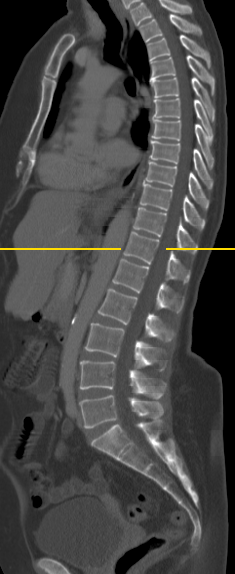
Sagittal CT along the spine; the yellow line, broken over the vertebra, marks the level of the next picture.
The slice is at T12.
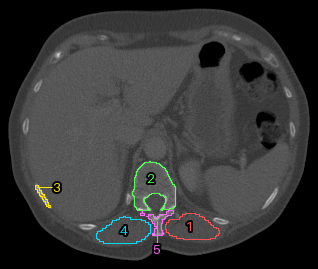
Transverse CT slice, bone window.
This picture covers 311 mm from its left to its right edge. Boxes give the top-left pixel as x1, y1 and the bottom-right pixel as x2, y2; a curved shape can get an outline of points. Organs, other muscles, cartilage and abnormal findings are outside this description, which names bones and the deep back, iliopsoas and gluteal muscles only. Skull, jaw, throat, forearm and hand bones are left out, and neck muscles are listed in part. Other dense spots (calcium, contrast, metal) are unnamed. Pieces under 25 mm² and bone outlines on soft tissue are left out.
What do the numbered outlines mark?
1: left deep back muscles
2: T12 vertebra
3: right 10th rib
4: right deep back muscles
5: T11 vertebra
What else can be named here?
Left 7th rib: x1=265 y1=54 x2=278 y2=66
Left 8th rib: x1=285 y1=88 x2=290 y2=96
Left 9th rib: x1=289 y1=122 x2=295 y2=136
Left 10th rib: x1=262 y1=188 x2=276 y2=209
Left 11th rib: x1=212 y1=217 x2=227 y2=224
Right 7th rib: x1=51 y1=53 x2=61 y2=62
Right 8th rib: x1=34 y1=80 x2=41 y2=92
Right 9th rib: x1=23 y1=119 x2=28 y2=133
Right 11th rib: x1=80 y1=224 x2=96 y2=229
Right 12th rib: x1=126 y1=194 x2=131 y2=203